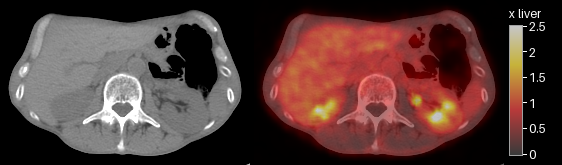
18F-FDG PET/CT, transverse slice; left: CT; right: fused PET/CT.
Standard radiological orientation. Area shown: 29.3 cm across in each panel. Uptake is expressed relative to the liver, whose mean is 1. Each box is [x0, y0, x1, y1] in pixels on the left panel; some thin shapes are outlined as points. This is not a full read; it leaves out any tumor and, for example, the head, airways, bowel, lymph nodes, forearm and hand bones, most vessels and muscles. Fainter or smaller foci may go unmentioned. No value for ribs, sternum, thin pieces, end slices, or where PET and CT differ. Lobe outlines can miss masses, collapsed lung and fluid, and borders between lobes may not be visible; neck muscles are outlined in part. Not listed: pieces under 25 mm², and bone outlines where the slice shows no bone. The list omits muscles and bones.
Abdomen.
[{"structure": "left kidney", "location": "[163, 88, 204, 124]", "uptake": "about 1.4 x liver"}, {"structure": "right kidney", "location": "[54, 96, 69, 109]"}, {"structure": "liver", "location": "[26, 23, 159, 124]", "uptake": "mean uptake on this slice 1.0 times the whole liver's mean"}, {"structure": "spleen", "location": "[208, 83, 224, 117]", "uptake": "about 0.8 x liver"}, {"structure": "stomach with its contents", "location": "[147, 36, 168, 54]", "uptake": "about 0.7 x liver"}, {"structure": "aorta", "location": "[127, 57, 145, 74]", "uptake": "about 0.8 x liver"}, {"structure": "IVC", "location": "[100, 63, 113, 73]"}]
Increased uptake in or close to the left kidney lies at [177, 111, 188, 121] and [190, 103, 196, 108]; highest among them: peak above the display maximum of 2.5 x liver. Increased uptake in or close to the right kidney lies at [61, 108, 70, 117]; peak above the display maximum of 2.5 x liver.